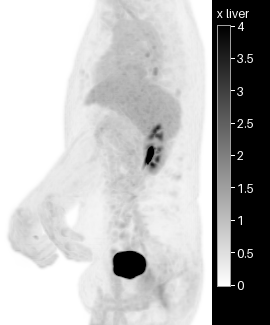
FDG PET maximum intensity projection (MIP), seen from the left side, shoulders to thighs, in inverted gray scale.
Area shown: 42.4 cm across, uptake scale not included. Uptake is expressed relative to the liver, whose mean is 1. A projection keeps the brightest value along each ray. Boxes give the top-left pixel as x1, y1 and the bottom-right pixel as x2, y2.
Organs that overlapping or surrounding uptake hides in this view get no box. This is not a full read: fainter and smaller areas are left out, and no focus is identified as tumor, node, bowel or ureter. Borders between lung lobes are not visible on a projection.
Heart x1=89 y1=49 x2=150 y2=94: peak uptake 1.4 times the liver's mean. Liver x1=81 y1=68 x2=181 y2=150: projected value about 1.1 x the liver's mean. Urinary bladder, x1=110 y1=250 x2=147 y2=280, peak above 4 times the liver's mean, the top of the scale. Kidney region, x1=140 y1=119 x2=169 y2=177, peak above 4 times the liver's mean, the top of the scale.